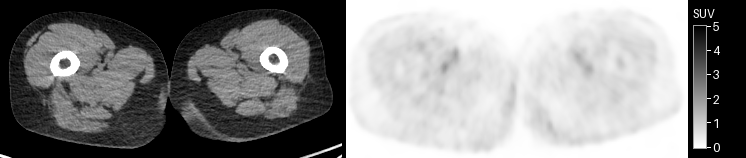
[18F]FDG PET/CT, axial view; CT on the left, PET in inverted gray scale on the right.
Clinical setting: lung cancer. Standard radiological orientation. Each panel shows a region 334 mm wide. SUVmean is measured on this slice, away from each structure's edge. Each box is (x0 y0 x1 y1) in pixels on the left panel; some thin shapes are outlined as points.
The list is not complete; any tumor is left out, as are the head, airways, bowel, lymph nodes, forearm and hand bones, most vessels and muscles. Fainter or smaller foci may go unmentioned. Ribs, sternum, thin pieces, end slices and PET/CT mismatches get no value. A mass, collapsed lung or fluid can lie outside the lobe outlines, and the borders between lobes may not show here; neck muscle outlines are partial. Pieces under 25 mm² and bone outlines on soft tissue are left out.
Upper thighs.
[{"structure": "left gluteus maximus", "location": "(272 89 294 113)", "uptake": "SUVmean 0.6"}, {"structure": "right gluteus maximus", "location": "(49 93 100 130)", "uptake": "SUVmean 0.6"}, {"structure": "left femur", "location": "(260 46 287 72)", "uptake": "SUVmean 0.7"}, {"structure": "right femur", "location": "(50 50 79 76)", "uptake": "SUVmean 0.6"}]